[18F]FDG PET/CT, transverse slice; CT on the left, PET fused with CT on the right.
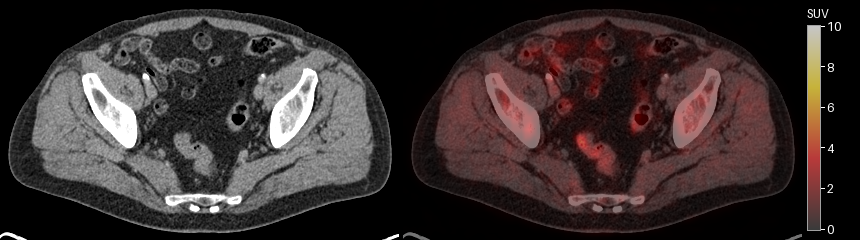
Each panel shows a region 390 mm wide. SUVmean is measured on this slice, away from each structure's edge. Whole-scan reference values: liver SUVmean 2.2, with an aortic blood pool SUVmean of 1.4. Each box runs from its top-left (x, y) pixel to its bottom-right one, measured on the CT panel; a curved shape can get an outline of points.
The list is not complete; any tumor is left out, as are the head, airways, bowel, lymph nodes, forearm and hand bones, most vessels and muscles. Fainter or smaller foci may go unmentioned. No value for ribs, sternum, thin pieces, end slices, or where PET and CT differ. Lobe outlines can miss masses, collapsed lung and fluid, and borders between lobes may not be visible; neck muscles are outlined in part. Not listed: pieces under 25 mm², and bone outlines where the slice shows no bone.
Pelvic level.
| Structure | Location | Uptake |
|---|---|---|
| left external iliac artery | (259, 73) to (266, 80) | - |
| right external iliac artery | (142, 73) to (149, 83) | - |
| left external iliac vein | (254, 82) to (263, 98) | - |
| right iliac vein | (145, 82) to (155, 98) | - |
| left gluteus maximus | (244, 153) to (366, 208) | SUVmean about 0.7 |
| right gluteus maximus | outline (47, 149) (80, 153) (118, 167) (155, 190) (163, 199) (164, 206) (151, 208) (137, 198) (106, 186) (54, 174) (42, 158) (42, 152) | SUVmean about 0.7 |
| left gluteus medius | (290, 78) to (367, 158) | SUVmean about 1.1 |
| right gluteus medius | (36, 81) to (118, 158) | SUVmean about 1.1 |
| left gluteus minimus | outline (327, 73) (335, 76) (329, 109) (317, 125) (298, 140) (296, 136) (318, 105) (319, 87) | SUVmean about 0.9 |
| right gluteus minimus | outline (70, 75) (76, 76) (80, 82) (87, 106) (115, 143) (97, 134) (77, 115) (68, 91) (67, 76) | SUVmean about 1.1 |
| left iliopsoas | (262, 52) to (323, 105) | SUVmean about 0.9 |
| right iliopsoas | (82, 56) to (141, 106) | SUVmean about 1.0 |
| left ilium | (270, 69) to (317, 146) | SUVmean about 1.8 |
| right ilium | (82, 73) to (135, 148) | SUVmean about 1.8 |
| sacrum | (165, 195) to (241, 211) | SUVmean about 1.0 |